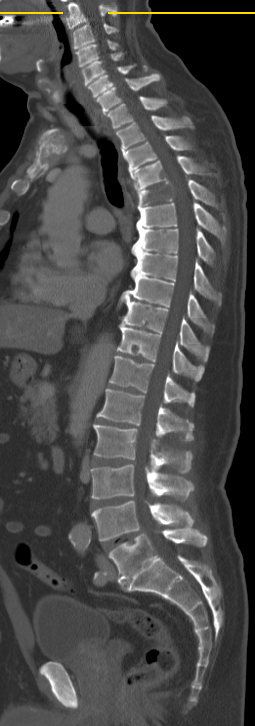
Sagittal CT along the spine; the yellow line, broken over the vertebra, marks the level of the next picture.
The line runs through the body of C2.
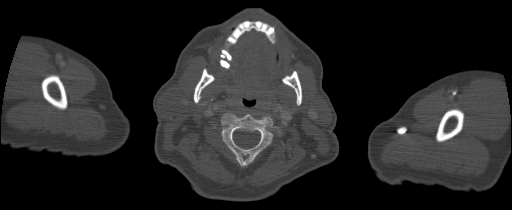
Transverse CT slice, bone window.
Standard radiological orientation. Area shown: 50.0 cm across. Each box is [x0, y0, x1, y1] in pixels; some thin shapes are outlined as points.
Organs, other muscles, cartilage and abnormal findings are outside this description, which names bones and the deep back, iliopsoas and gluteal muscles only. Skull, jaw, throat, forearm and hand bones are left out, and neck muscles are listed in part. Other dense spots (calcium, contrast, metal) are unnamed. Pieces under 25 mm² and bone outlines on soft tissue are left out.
C2 vertebra: [221, 114, 272, 166]. Left humerus: [436, 106, 464, 142]. The right humerus is at [41, 74, 67, 110].